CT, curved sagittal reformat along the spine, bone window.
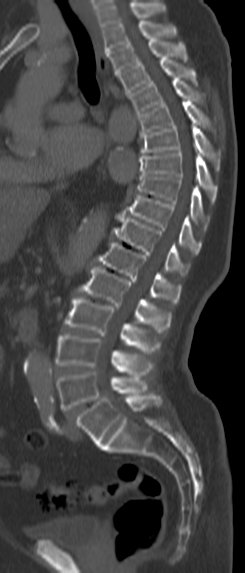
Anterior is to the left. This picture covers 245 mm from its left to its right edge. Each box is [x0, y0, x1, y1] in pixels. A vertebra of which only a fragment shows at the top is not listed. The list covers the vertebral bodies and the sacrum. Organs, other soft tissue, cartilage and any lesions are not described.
Vertebral bodies, top to bottom:
- T1: [98, 6, 117, 24]
- T2: [103, 27, 126, 47]
- T3: [109, 47, 136, 70]
- T4: [120, 66, 147, 90]
- T5: [132, 85, 161, 109]
- T6: [140, 107, 172, 130]
- T7: [145, 132, 179, 152]
- T8: [141, 154, 182, 176]
- T9: [140, 177, 179, 200]
- T10: [131, 198, 172, 227]
- T11: [118, 219, 159, 252]
- T12: [102, 245, 144, 277]
- L1: [86, 270, 128, 303]
- L2: [67, 299, 111, 331]
- L3: [57, 336, 100, 365]
- L4: [58, 372, 98, 407]
- L5: [78, 400, 116, 440]
- Sacrum and coccyx: [99, 417, 203, 563]